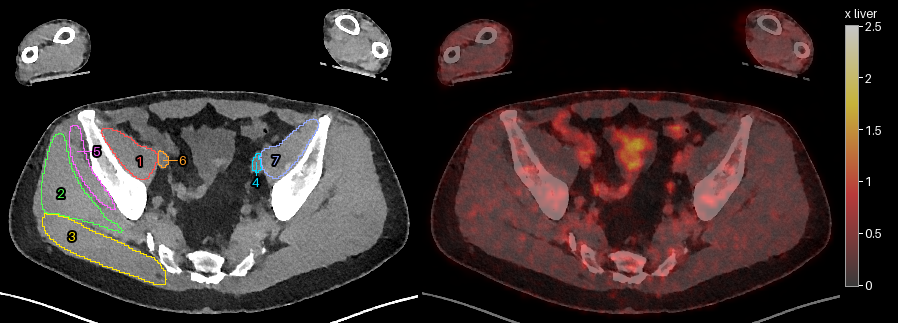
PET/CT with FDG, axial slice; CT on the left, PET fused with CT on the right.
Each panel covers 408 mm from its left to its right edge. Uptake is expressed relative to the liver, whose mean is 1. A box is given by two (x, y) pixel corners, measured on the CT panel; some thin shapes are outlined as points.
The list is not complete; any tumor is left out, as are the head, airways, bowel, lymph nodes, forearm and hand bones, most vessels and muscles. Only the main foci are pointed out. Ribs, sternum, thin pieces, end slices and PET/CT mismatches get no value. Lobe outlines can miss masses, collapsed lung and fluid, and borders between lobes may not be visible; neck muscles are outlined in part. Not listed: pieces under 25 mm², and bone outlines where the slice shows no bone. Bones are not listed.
The slice passes through the pelvis.
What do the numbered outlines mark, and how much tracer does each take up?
1: right iliopsoas muscle, about 0.2 x liver
2: right gluteus medius, about 0.3 x liver
3: right gluteus maximus, about 0.2 x liver
4: left iliac vein
5: right gluteus minimus, about 0.2 x liver
6: right iliac vein
7: left iliopsoas muscle, about 0.2 x liver
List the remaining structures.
Left iliac artery: (262, 143)-(271, 149)
Right iliac artery: (152, 145)-(160, 152)
Left gluteus maximus: outline (376, 197) (382, 210) (380, 224) (375, 235) (362, 247) (296, 270) (260, 289) (247, 286) (249, 273) (269, 257) (295, 243) (311, 242) (345, 227); about 0.2 x liver
Left gluteus medius: outline (349, 130) (357, 131) (365, 143) (377, 196) (337, 230) (290, 235) (290, 231) (308, 220) (332, 193) (338, 181) (339, 160); about 0.2 x liver
Left gluteus minimus: outline (330, 128) (345, 131) (337, 176) (325, 198) (307, 212) (304, 205) (326, 167); about 0.2 x liver